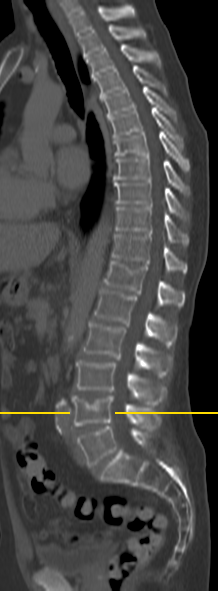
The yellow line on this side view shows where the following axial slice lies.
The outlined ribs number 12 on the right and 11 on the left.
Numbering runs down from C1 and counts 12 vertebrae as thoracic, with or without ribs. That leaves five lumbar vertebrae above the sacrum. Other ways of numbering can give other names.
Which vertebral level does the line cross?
The line crosses the L4 vertebral body.
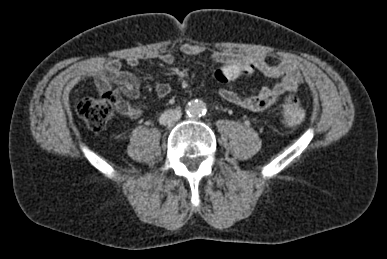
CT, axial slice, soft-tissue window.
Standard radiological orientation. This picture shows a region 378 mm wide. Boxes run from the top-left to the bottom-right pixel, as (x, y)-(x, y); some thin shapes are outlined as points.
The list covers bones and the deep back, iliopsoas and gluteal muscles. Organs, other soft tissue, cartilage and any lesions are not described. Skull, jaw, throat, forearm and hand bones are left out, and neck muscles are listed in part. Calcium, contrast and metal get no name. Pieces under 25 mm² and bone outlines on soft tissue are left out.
L4: (164, 121)-(215, 205). Left iliac bone at outline (309, 129) (312, 129) (312, 137) (308, 145) (275, 174) (262, 177) (262, 169). Right iliac bone at outline (81, 144) (108, 163) (115, 170) (114, 177) (109, 177) (96, 168) (85, 157). The left paraspinal muscles are at (202, 173)-(260, 225). Right paraspinal muscles at (129, 176)-(189, 226). The left psoas muscle is at (218, 121)-(258, 157). The right psoas muscle is at (129, 127)-(161, 162).